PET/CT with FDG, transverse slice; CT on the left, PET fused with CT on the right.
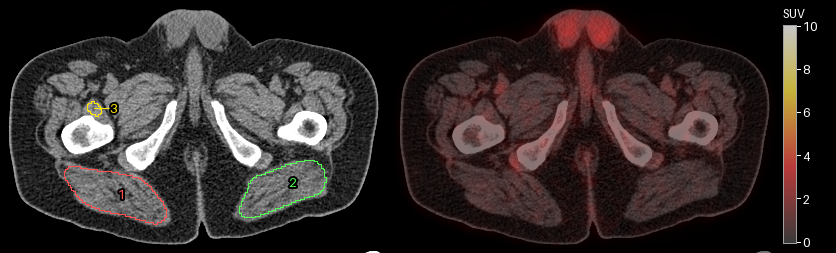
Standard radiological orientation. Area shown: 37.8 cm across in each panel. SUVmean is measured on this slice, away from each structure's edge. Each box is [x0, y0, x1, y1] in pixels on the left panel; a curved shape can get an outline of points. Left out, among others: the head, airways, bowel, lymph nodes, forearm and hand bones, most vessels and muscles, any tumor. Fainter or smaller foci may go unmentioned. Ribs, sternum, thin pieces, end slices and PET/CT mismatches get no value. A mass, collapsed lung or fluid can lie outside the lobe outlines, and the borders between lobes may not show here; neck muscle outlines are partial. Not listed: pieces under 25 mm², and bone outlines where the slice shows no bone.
Pelvis.
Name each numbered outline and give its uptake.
1: right gluteus maximus, mean SUV 0.7
2: left gluteus maximus, mean SUV 0.6
3: right iliopsoas muscle
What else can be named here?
Left ischiopubic ramus and ischium: outline 213,100 223,106 227,123 260,149 260,157 252,165 236,159 216,120; mean SUV 1.0
Right ischiopubic ramus and ischium: outline 170,101 177,103 171,127 155,151 154,159 139,170 127,159 125,151 158,130; mean SUV 1.1
Left femur: [278, 111, 326, 144]; mean SUV 0.8
Right femur: [62, 115, 112, 154]; mean SUV 0.8